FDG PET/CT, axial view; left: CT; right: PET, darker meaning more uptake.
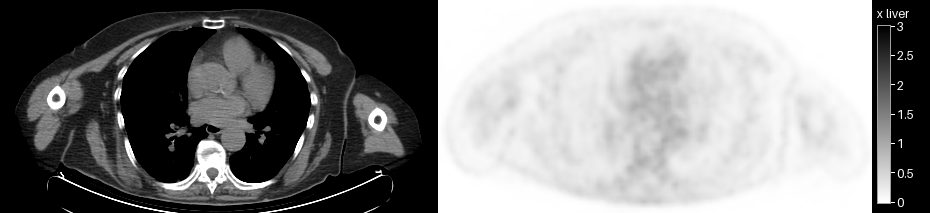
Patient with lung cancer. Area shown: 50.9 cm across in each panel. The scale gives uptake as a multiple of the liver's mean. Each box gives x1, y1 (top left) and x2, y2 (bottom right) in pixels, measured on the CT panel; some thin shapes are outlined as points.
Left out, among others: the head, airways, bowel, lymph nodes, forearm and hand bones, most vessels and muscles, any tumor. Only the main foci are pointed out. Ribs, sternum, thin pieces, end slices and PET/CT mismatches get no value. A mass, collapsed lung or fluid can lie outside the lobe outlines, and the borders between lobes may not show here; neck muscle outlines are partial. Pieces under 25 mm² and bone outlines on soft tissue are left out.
Chest.
[{"structure": "left lower lobe", "location": "x1=231 y1=113 x2=307 y2=182", "uptake": "mean uptake 0.3 times the liver's"}, {"structure": "right lower lobe", "location": "x1=123 y1=106 x2=193 y2=182 and x1=200 y1=127 x2=207 y2=140", "uptake": "mean uptake 0.3 times the liver's"}, {"structure": "right middle lobe", "location": "x1=121 y1=41 x2=200 y2=115", "uptake": "mean uptake 0.3 times the liver's"}, {"structure": "left upper lobe", "location": "outline 240,29 251,29 263,34 291,57 307,84 310,101 308,113 291,112 267,120 255,117 263,113 272,101 276,91 277,65 262,46 252,41", "uptake": "mean uptake 0.2 times the liver's"}, {"structure": "right upper lobe", "location": "x1=158 y1=28 x2=214 y2=42"}, {"structure": "myocardium", "location": "x1=241 y1=67 x2=272 y2=104"}, {"structure": "left atrium", "location": "x1=196 y1=93 x2=245 y2=123", "uptake": "mean uptake 0.8 times the liver's"}, {"structure": "right atrium", "location": "x1=187 y1=56 x2=200 y2=88"}, {"structure": "right ventricle", "location": "x1=222 y1=40 x2=254 y2=74", "uptake": "mean uptake 0.7 times the liver's"}, {"structure": "aorta", "location": "x1=201 y1=63 x2=230 y2=87 and x1=220 y1=127 x2=245 y2=151", "uptake": "mean uptake 0.8 times the liver's"}, {"structure": "left deep back muscles", "location": "x1=216 y1=185 x2=239 y2=196"}, {"structure": "right deep back muscles", "location": "x1=186 y1=184 x2=207 y2=197"}, {"structure": "left humerus", "location": "x1=369 y1=108 x2=386 y2=130", "uptake": "mean uptake 0.2 times the liver's"}, {"structure": "right humerus", "location": "x1=48 y1=87 x2=64 y2=108", "uptake": "mean uptake 0.3 times the liver's"}, {"structure": "sternum", "location": "x1=203 y1=19 x2=224 y2=28"}, {"structure": "vertebrae (parts of two levels)", "location": "x1=198 y1=142 x2=225 y2=178 and x1=208 y1=183 x2=216 y2=192"}, {"structure": "right ribs", "location": "x1=132 y1=39 x2=154 y2=58 and x1=118 y1=64 x2=128 y2=79 and x1=114 y1=84 x2=120 y2=99 and x1=117 y1=110 x2=123 y2=128 and x1=125 y1=139 x2=135 y2=166 and outline 196,166 199,168 199,173 188,186 181,189 173,189 166,188 161,184 174,184 184,181 191,175"}, {"structure": "left ribs", "location": "x1=278 y1=43 x2=290 y2=54 and x1=301 y1=70 x2=309 y2=81 and x1=311 y1=93 x2=316 y2=104 and x1=307 y1=115 x2=313 y2=129 and x1=294 y1=136 x2=303 y2=157 and outline 227,166 231,173 244,183 272,182 262,187 238,187 227,176 225,172"}]